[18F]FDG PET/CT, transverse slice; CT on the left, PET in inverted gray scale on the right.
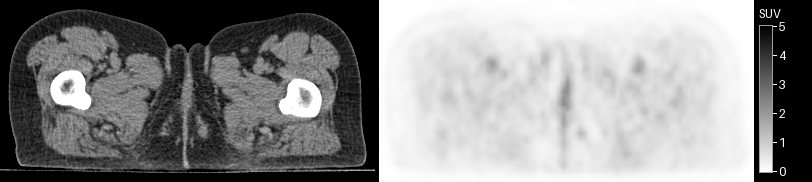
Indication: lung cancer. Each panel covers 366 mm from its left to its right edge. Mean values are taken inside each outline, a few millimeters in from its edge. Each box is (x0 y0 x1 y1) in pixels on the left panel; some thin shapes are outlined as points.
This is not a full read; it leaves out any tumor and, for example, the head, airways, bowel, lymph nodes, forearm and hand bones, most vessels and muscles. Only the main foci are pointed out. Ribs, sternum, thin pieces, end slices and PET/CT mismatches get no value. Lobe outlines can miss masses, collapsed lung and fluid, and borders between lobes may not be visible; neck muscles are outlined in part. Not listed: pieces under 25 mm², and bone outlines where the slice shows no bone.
Level of the upper thighs, below the pelvic bones.
Left gluteus maximus, (260 125 333 160), SUVmean about 0.6. Right gluteus maximus (48 116 113 158): SUVmean about 0.6. Left femur, (280 78 321 117), SUVmean about 0.9. Right femur, (50 70 90 109), SUVmean about 0.8.